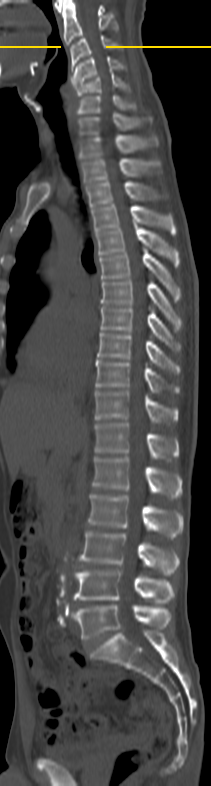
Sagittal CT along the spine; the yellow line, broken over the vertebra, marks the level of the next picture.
Level: C3.
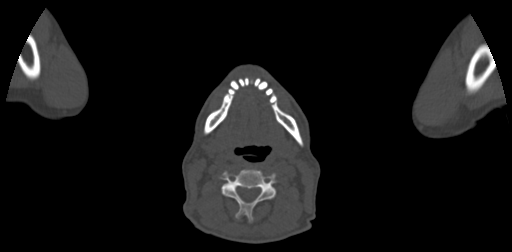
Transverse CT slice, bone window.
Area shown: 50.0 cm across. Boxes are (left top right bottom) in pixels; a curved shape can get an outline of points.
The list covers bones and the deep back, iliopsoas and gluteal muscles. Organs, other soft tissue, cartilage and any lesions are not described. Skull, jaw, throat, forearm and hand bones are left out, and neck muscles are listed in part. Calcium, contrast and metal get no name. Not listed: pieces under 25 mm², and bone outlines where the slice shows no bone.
Structures:
- C3 vertebra: (220 169 276 222)
- Left humerus: (465 44 495 94)
- Right humerus: (18 36 40 81)